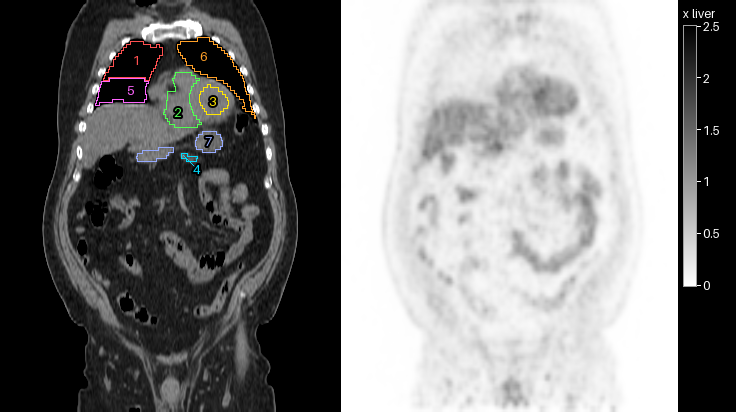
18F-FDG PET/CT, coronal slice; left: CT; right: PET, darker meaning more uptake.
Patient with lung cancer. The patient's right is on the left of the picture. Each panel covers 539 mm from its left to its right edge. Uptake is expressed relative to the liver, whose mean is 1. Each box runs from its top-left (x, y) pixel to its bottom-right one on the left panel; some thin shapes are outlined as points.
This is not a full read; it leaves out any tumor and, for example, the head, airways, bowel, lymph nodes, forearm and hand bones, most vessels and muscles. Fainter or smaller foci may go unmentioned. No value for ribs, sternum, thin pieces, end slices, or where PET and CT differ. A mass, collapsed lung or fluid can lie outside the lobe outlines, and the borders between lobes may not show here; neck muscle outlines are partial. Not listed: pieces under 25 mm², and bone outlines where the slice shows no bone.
The plane lies in the front part of the trunk.
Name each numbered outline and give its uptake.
1: right upper lobe, mean uptake 0.2 times the liver's
2: right ventricle, mean uptake 0.7 times the liver's
3: left ventricle, mean uptake 1.0 times the liver's
4: pancreas
5: right middle lobe, mean uptake 0.3 times the liver's
6: left upper lobe, mean uptake 0.2 times the liver's
7: stomach, mean uptake 0.7 times the liver's
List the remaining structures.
Liver: (82, 103) to (190, 168); mean uptake on this slice 0.9 times the whole liver's mean
Myocardium: (190, 78) to (234, 121); mean uptake 1.1 times the liver's
Right atrium: (148, 81) to (166, 111); mean uptake 0.8 times the liver's
Pulmonary artery: (182, 69) to (185, 71)
Sternum: (151, 19) to (189, 40)
Right ribs: (122, 37) to (128, 46) and (109, 53) to (114, 58) and (98, 69) to (104, 77) and (92, 84) to (98, 93) and (87, 103) to (92, 111) and (80, 122) to (85, 130) and (77, 147) to (81, 158) and (74, 172) to (78, 180)
Left ribs: (196, 25) to (201, 33) and (212, 37) to (219, 43) and (229, 53) to (233, 58) and (240, 66) to (246, 74) and (247, 84) to (252, 93) and (252, 106) to (258, 114) and (262, 125) to (267, 133) and (267, 150) to (270, 158) and (265, 178) to (271, 186)